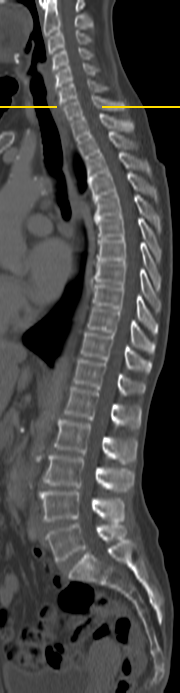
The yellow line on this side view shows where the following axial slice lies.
The line runs through the body of C7.
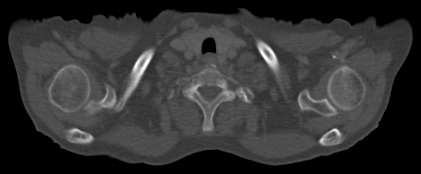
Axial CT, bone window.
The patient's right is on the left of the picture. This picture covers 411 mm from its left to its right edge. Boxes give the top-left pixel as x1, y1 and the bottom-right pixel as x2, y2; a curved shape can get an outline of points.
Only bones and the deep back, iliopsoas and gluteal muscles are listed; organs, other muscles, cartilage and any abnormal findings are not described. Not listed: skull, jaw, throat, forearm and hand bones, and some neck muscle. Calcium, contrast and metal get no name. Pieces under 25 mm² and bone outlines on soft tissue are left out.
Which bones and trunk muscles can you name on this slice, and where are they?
Structures:
C7 vertebra: outline 206,69 222,73 228,89 237,93 234,99 224,100 215,107 209,131 203,131 201,107 183,94 183,85 175,83
Part of T1: x1=236 y1=89 x2=249 y2=102
Left 1st rib: x1=245 y1=89 x2=251 y2=95
Left clavicle: x1=256 y1=39 x2=279 y2=78
Right clavicle: outline 150,48 153,48 153,53 136,86 122,107 118,111 111,111 124,93 135,63
Left humerus: x1=326 y1=65 x2=365 y2=111
Right humerus: x1=47 y1=64 x2=90 y2=112
Left scapula: x1=298 y1=90 x2=339 y2=116 and x1=319 y1=128 x2=342 y2=145
Right scapula: x1=80 y1=86 x2=117 y2=115 and x1=66 y1=128 x2=92 y2=143
Left deep back muscles: x1=215 y1=105 x2=241 y2=131
Right deep back muscles: x1=172 y1=102 x2=199 y2=129